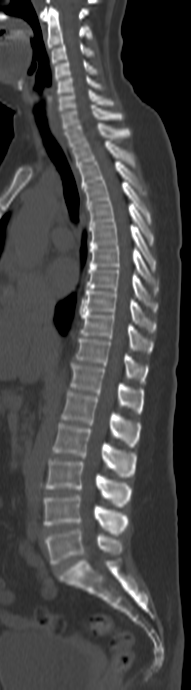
Sagittal CT following the curve of the spine, bone window.
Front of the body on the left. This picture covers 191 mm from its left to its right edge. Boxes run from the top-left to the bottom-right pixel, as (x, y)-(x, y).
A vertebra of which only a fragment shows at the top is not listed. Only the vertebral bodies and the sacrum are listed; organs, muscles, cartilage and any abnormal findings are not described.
[{"structure": "C1", "location": "(39, 6)-(46, 20) (anterior arch)"}, {"structure": "C2", "location": "(47, 6)-(62, 47) (with the dens)"}, {"structure": "C3", "location": "(52, 48)-(65, 59)"}, {"structure": "C4", "location": "(56, 63)-(68, 76)"}, {"structure": "C5", "location": "(57, 81)-(71, 92)"}, {"structure": "C6", "location": "(58, 96)-(74, 107)"}, {"structure": "C7", "location": "(61, 112)-(77, 125)"}, {"structure": "T1", "location": "(66, 128)-(84, 144)"}, {"structure": "T2", "location": "(74, 146)-(93, 163)"}, {"structure": "T3", "location": "(80, 165)-(99, 182)"}, {"structure": "T4", "location": "(86, 184)-(107, 203)"}, {"structure": "T5", "location": "(91, 204)-(113, 224)"}, {"structure": "T6", "location": "(92, 225)-(116, 245)"}, {"structure": "T7", "location": "(92, 249)-(118, 266)"}, {"structure": "T8", "location": "(90, 270)-(118, 287)"}, {"structure": "T9", "location": "(83, 291)-(115, 311)"}, {"structure": "T10", "location": "(83, 314)-(113, 335)"}, {"structure": "T11", "location": "(77, 339)-(109, 362)"}, {"structure": "T12", "location": "(72, 366)-(102, 389)"}, {"structure": "L1", "location": "(63, 393)-(95, 422)"}, {"structure": "L2", "location": "(55, 426)-(88, 454)"}, {"structure": "L3", "location": "(47, 461)-(82, 488)"}, {"structure": "L4", "location": "(45, 498)-(79, 524)"}, {"structure": "L5", "location": "(47, 531)-(83, 561)"}, {"structure": "sacrum and coccyx", "location": "(57, 558)-(163, 680)"}]